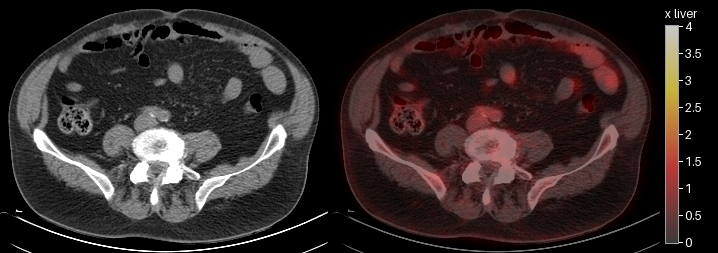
[18F]FDG PET/CT, axial slice; CT on the left, PET fused with CT on the right.
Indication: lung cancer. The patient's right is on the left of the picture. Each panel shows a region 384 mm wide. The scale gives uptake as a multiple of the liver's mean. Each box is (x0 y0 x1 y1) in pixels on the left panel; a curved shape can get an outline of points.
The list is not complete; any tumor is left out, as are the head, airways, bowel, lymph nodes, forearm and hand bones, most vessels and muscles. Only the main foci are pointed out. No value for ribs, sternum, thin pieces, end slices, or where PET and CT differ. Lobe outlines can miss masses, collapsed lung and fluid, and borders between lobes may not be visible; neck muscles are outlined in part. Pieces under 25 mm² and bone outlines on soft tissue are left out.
Pelvis.
[{"structure": "left common iliac artery", "location": "(158 111 169 121)"}, {"structure": "right common iliac artery", "location": "(143 106 160 117)"}, {"structure": "right common iliac vein", "location": "(134 117 145 130)"}, {"structure": "left paraspinal muscles", "location": "(162 188 194 220)", "uptake": "about 0.3 x liver"}, {"structure": "right paraspinal muscles", "location": "(114 182 149 217)", "uptake": "about 0.4 x liver"}, {"structure": "left gluteus medius", "location": "outline 276,153 277,166 264,184 233,197 210,197 215,189 250,171", "uptake": "about 0.3 x liver"}, {"structure": "right gluteus medius", "location": "outline 43,155 49,155 84,173 94,182 98,193 92,194 54,174 43,163", "uptake": "about 0.3 x liver"}, {"structure": "left psoas muscle", "location": "(188 131 218 161)", "uptake": "about 0.3 x liver"}, {"structure": "left iliopsoas muscle", "location": "outline 248,157 252,157 246,163 234,169 220,174 211,174 211,171 217,167 234,165 241,159"}, {"structure": "right psoas muscle", "location": "(104 126 132 155)", "uptake": "about 0.3 x liver"}, {"structure": "right iliacus muscle", "location": "(78 157 99 169)"}, {"structure": "left iliac bone", "location": "outline 279,125 285,133 283,145 251,168 230,176 215,187 199,208 196,194 204,182 239,171 256,161 264,151 273,129", "uptake": "about 0.6 x liver"}, {"structure": "right iliac bone", "location": "outline 37,129 64,156 104,175 113,189 110,198 106,198 99,186 81,168 40,149 34,140", "uptake": "about 0.6 x liver"}, {"structure": "vertebrae (parts of two levels)", "location": "(133 129 182 156) and outline 153,155 168,157 179,155 177,160 198,174 198,178 192,179 182,174 177,181 176,177 168,172 170,164 161,158 148,158 and (130 162 147 182) and (136 173 146 181) and (163 175 176 183) and (151 191 157 203)"}]